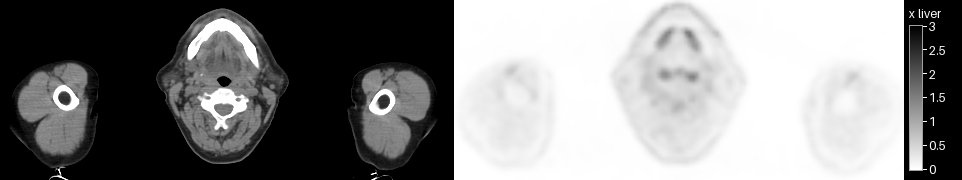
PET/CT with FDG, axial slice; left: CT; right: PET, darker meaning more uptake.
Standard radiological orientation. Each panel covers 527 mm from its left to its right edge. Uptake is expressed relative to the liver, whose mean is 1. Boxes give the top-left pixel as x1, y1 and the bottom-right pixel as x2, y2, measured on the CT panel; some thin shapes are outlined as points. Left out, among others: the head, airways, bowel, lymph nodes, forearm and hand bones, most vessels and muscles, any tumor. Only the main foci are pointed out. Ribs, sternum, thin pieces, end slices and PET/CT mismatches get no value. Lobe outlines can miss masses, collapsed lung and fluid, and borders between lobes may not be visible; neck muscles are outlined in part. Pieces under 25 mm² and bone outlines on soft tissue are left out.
Level of the upper cervical spine.
| Structure | Location | Uptake |
|---|---|---|
| left humerus | x1=370 y1=89 x2=394 y2=114 | mean uptake 0.2 times the liver's |
| right humerus | x1=54 y1=85 x2=78 y2=110 | mean uptake 0.1 times the liver's |
| cervical vertebrae (parts of two levels) | x1=219 y1=89 x2=227 y2=92 and x1=198 y1=92 x2=247 y2=128 | - |